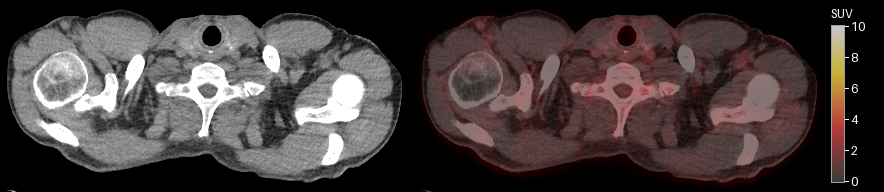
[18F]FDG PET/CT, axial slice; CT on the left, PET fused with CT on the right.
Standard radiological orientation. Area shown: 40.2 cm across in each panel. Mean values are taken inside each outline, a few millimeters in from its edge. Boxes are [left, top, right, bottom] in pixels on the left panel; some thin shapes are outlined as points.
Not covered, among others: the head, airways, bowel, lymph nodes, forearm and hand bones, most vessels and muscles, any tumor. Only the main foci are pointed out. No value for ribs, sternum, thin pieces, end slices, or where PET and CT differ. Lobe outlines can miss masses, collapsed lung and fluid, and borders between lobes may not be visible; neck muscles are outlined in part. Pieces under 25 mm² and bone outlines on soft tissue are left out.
Lower neck and top of the chest.
Left thyroid lobe: [232, 36, 238, 47]. Right thyroid lobe: [180, 37, 196, 56]. The left deep back muscles are at [213, 105, 242, 139], SUVmean 0.7. Right deep back muscles, [170, 101, 199, 133], SUVmean 0.8. Left clavicle [263, 46, 279, 73]: SUVmean 0.3. The right clavicle is at [125, 55, 143, 94], SUVmean 0.4. Left humerus, [330, 73, 364, 108], SUVmean 0.6. Right humerus, [33, 51, 86, 108], SUVmean 0.4. Left scapula outline 329,98 343,107 359,111 355,118 337,122 332,127 341,138 343,147 336,161 325,164 322,161 328,149 331,128 318,122 299,122 295,110 301,105 321,107: SUVmean 1.0. The right scapula is at [71, 75, 117, 112] and [38, 120, 76, 144], SUVmean 1.0. The vertebrae (parts of two levels) are at [192, 63, 224, 79] and outline 192,77 204,81 196,87 204,99 217,93 218,87 211,81 221,78 228,85 244,88 248,95 219,103 211,114 206,135 199,135 203,125 199,105 188,96 166,94 170,85 186,84, SUVmean 1.7. Right rib: [156, 83, 168, 91]. The left rib is at [243, 82, 263, 94].